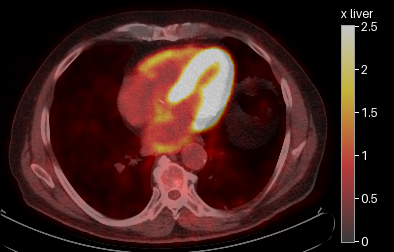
FDG PET/CT, axial view; fused image.
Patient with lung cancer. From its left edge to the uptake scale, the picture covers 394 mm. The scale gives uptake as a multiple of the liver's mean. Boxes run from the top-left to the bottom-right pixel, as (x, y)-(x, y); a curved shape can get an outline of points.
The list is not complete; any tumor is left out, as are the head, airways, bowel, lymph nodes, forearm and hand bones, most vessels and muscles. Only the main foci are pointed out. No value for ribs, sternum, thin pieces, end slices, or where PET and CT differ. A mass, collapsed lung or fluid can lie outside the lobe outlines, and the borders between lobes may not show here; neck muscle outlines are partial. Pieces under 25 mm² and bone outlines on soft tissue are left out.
The slice passes through the chest.
Left lower lobe (198, 103)-(284, 207): mean uptake 0.3 times the liver's. Right lower lobe (61, 133)-(154, 217): mean uptake 0.3 times the liver's. The right middle lobe is at (50, 47)-(129, 164), mean uptake 0.2 times the liver's. The left upper lobe is at (225, 38)-(275, 83), mean uptake 0.2 times the liver's. The myocardium is at outline (209, 49) (219, 50) (226, 56) (229, 75) (214, 115) (196, 124) (195, 121) (210, 106) (223, 76) (224, 62) (220, 56) (211, 54) (204, 57) (193, 68) (179, 91) (165, 98) (165, 94) (187, 63), above 2.5 times the liver's mean, the top of the scale. The left atrium is at (145, 109)-(192, 149), mean uptake 0.9 times the liver's. The right atrium is at (117, 79)-(154, 127), mean uptake 0.7 times the liver's. The left ventricle is at (165, 55)-(223, 121), mean uptake 1.9 times the liver's. The right ventricle is at (134, 47)-(204, 98), mean uptake 1.0 times the liver's. The aorta is at (182, 143)-(206, 169), mean uptake 0.6 times the liver's. Left deep back muscles (180, 209)-(212, 228): mean uptake 0.6 times the liver's. Right deep back muscles (144, 211)-(172, 231): mean uptake 0.4 times the liver's. Left scapula: (293, 143)-(303, 154). Right scapula at (32, 165)-(53, 186). The sternum is at (150, 26)-(175, 40). Vertebrae (parts of three levels) (150, 160)-(200, 218) and (168, 204)-(181, 213) and (173, 214)-(177, 218): mean uptake 0.7 times the liver's. Right ribs at (55, 55)-(74, 78) and (42, 111)-(49, 145) and outline (55, 168) (87, 206) (108, 220) (124, 221) (137, 216) (152, 199) (154, 187) (159, 195) (143, 220) (129, 225) (109, 225) (91, 216) (72, 198). Left ribs at (250, 43)-(270, 62) and (281, 80)-(291, 108) and (273, 134)-(289, 181) and outline (190, 185) (193, 185) (196, 195) (207, 206) (224, 216) (203, 214) (188, 193).